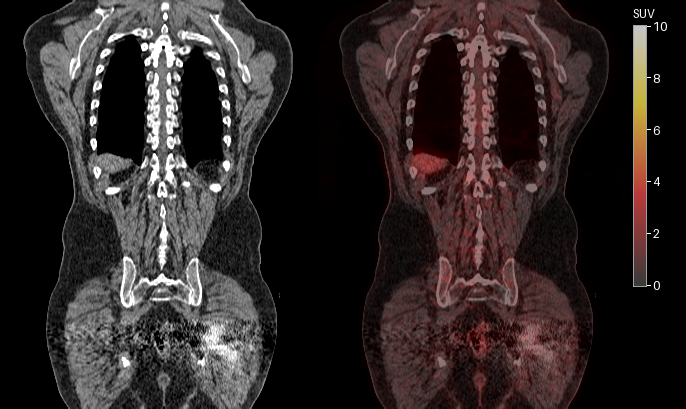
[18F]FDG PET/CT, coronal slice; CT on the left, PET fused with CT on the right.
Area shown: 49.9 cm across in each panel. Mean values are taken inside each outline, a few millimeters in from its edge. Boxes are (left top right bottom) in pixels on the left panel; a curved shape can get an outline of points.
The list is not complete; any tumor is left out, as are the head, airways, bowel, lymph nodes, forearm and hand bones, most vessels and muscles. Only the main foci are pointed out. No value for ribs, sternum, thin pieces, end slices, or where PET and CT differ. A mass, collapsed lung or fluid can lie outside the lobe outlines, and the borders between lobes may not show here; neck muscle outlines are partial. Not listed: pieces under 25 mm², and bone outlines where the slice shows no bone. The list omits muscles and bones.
The plane lies in the back part of the trunk.
On this slice:
- Liver: (98 152 131 172); SUVmean 2.4
- Left lower lobe: (181 49 221 166); SUVmean 0.4
- Right lower lobe: (96 58 144 162); SUVmean 0.4
- Right upper lobe: (108 36 140 67); SUVmean 0.4